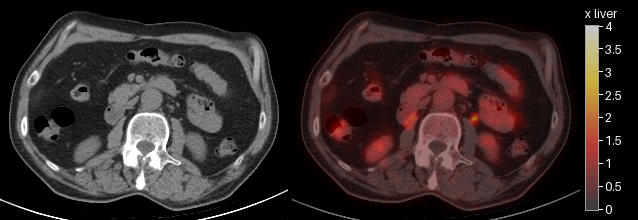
FDG PET/CT, transverse slice; left: CT; right: fused PET/CT.
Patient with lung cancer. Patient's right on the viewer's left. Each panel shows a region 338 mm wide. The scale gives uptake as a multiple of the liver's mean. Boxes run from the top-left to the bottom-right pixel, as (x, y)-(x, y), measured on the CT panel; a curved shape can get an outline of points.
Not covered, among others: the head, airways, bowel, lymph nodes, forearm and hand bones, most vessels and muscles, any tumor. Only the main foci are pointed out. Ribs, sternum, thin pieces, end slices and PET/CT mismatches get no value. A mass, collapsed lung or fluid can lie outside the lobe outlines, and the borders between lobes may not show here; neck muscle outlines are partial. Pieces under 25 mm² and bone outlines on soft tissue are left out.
Abdominal level.
Left kidney at (187, 132)-(206, 161). Right kidney, (74, 135)-(100, 162), mean uptake 1.3 times the liver's. Pancreas (109, 84)-(137, 103): mean uptake 0.8 times the liver's. The aorta is at (141, 89)-(161, 108), mean uptake 0.8 times the liver's. The inferior vena cava is at (124, 100)-(134, 108). Left deep back muscles, (148, 165)-(203, 198), mean uptake 0.3 times the liver's. Right deep back muscles (77, 163)-(132, 191): mean uptake 0.3 times the liver's. Left psoas (171, 121)-(182, 154): mean uptake 0.2 times the liver's. Right psoas at (108, 123)-(120, 147). Vertebrae (parts of two levels), (121, 113)-(179, 169) and (128, 156)-(136, 166) and (150, 160)-(155, 166) and (136, 173)-(144, 188), mean uptake 0.6 times the liver's. Right ribs at (28, 75)-(37, 84) and (22, 117)-(25, 134) and (46, 160)-(57, 170). Left ribs: (260, 115)-(265, 127) and (235, 156)-(242, 164).
There is also increased uptake at (180, 116)-(184, 119) (peak uptake 2.4 times the liver's mean).